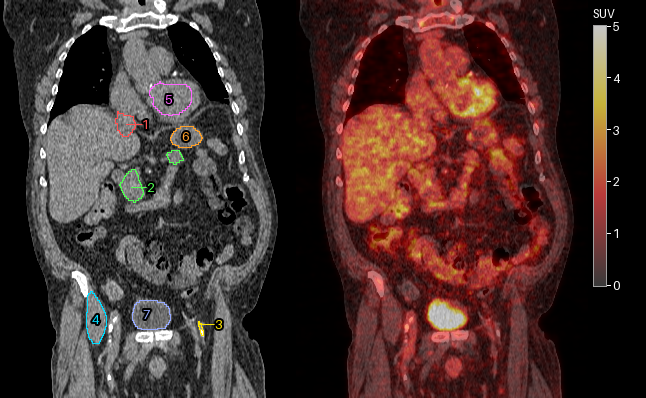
PET/CT with FDG, coronal slice; CT on the left, PET fused with CT on the right.
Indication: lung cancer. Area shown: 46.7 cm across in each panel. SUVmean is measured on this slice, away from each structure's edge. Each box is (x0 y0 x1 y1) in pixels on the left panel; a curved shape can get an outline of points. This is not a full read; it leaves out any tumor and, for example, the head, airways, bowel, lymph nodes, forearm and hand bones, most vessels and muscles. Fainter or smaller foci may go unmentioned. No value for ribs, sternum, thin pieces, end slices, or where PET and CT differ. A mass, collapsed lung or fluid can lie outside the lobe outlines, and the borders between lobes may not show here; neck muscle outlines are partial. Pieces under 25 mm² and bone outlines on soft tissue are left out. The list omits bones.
The plane lies in the middle of the trunk.
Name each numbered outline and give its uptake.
1: inferior vena cava, SUVmean 2.1
2: pancreas, SUVmean 2.0
3: left femoral artery
4: right iliopsoas, SUVmean 0.8
5: left ventricle, SUVmean 2.7
6: stomach, SUVmean 1.7
7: urinary bladder, peak above SUV 5, the top of the scale
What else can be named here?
Liver: (46 105 139 222); SUVmean 2.3
Right lower lobe: outline 57,92 83,94 102,102 76,102 64,112 49,119 53,103 56,102; SUVmean 0.4
Right middle lobe: (58 69 111 102); SUVmean 0.5
Left upper lobe: (168 23 227 102); SUVmean 0.5
Right upper lobe: (63 26 110 72); SUVmean 0.5
Myocardium: outline 164,77 185,77 197,84 199,88 200,102 196,110 175,123 167,123 155,117 151,110 151,105 161,115 179,115 190,106 192,90 186,83 161,82; SUVmean 2.3
Left atrium: (149 98 152 102)
Right atrium: (110 75 143 114); SUVmean 1.9
Aorta: (124 38 155 89); SUVmean 1.7
Right external iliac or femoral artery: outline 114,310 116,310 116,313 118,314 116,315 114,324 109,332 110,346 108,350 106,348 108,341 108,323 111,312
Left femoral vein: (190 325 196 337)
Right external iliac or femoral vein: (112 317 120 350); SUVmean 1.5
Portal and splenic vein: (161 156 166 160)
Pulmonary artery: (148 47 172 72); SUVmean 1.7
Right gluteus minimus: (76 291 78 294)